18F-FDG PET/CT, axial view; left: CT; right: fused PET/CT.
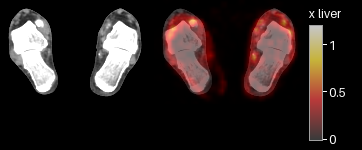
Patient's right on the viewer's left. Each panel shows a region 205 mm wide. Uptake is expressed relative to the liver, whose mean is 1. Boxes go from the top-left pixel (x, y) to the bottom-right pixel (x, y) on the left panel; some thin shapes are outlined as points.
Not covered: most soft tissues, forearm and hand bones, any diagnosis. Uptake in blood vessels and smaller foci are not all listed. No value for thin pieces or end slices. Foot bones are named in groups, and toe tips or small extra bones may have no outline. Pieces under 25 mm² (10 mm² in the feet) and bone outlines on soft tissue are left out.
Ankle or foot level.
Right tibia at (34, 19) to (44, 27). Left tarsal bones (95, 22) to (136, 91): mean uptake 0.1 times the liver's. The right tarsal bones are at (11, 21) to (54, 91), mean uptake 0.1 times the liver's.